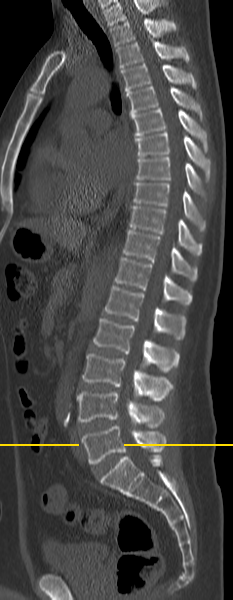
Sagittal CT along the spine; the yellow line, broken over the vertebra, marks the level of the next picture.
The line runs through the body of L5.
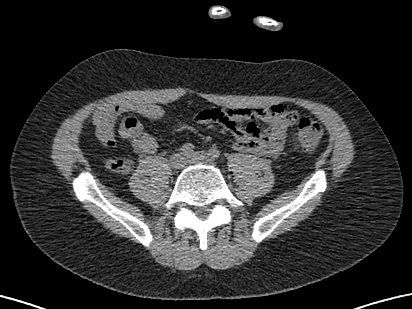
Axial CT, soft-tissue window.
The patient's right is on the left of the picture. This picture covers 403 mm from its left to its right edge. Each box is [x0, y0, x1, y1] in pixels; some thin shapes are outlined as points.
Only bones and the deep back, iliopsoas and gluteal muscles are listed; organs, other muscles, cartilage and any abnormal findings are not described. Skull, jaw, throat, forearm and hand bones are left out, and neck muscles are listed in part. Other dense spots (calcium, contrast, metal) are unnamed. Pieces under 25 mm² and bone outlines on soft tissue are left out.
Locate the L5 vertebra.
At [165, 164, 241, 208] and outline 215,209 226,216 227,222 207,230 206,248 202,249 198,232 191,226 179,228 179,219 186,210 206,221.
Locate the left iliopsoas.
At [267, 198, 281, 208].
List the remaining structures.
Right gluteus medius: outline 87,203 115,219 131,237 122,239 108,231 85,211 84,204
Left ilium: outline 318,170 324,173 323,191 309,198 258,242 253,237 256,221 294,201
Right psoas: [130, 156, 171, 203]
Right iliacus: outline 99,183 134,206 137,212 125,211 113,205 102,194
Left psoas: [227, 155, 271, 197]
Right deep back muscles: [153, 223, 198, 268]
Left gluteus medius: outline 313,198 321,199 320,206 304,222 291,231 276,234 276,230 290,216
Left deep back muscles: [210, 224, 251, 266]
Right ilium: outline 82,172 92,176 101,194 116,209 129,213 147,227 151,235 147,245 100,206 76,195 73,181